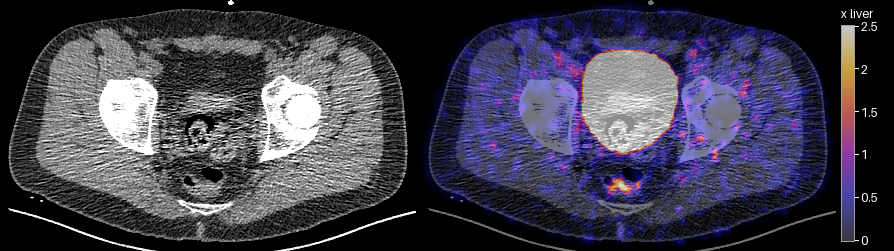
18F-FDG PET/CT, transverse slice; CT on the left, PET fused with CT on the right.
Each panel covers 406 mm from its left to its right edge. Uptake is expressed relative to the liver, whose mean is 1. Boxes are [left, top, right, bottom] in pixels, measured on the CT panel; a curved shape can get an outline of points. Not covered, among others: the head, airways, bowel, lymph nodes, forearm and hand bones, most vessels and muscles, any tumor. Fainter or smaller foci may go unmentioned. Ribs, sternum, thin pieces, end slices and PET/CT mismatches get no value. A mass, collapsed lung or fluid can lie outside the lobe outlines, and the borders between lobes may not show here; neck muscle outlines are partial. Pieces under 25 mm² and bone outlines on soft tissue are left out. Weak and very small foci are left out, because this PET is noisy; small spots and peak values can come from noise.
The slice passes through the pelvis.
Structures:
- Urinary bladder: [186, 92, 232, 109]; peak above 2.5 times the liver's mean, the top of the scale
- Left external iliac or femoral artery: [283, 57, 291, 65]
- Right external iliac or femoral artery: [138, 52, 150, 63]
- Left external iliac or femoral vein: [266, 61, 282, 74]
- Right external iliac or femoral vein: [148, 60, 162, 76]
- Left gluteus maximus: outline 374,135 379,140 376,162 362,182 306,197 257,219 232,217 232,212 244,197 281,171 347,154; mean uptake 0.2 times the liver's
- Right gluteus maximus: outline 46,123 78,148 123,161 142,172 177,204 176,213 173,216 151,213 110,191 49,170 41,159 41,135; mean uptake 0.2 times the liver's
- Left gluteus medius: [328, 78, 376, 156]; mean uptake 0.3 times the liver's
- Right gluteus medius: [44, 55, 90, 145]; mean uptake 0.3 times the liver's
- Left gluteus minimus: [321, 74, 348, 142]; mean uptake 0.4 times the liver's
- Right gluteus minimus: [78, 75, 108, 137]; mean uptake 0.3 times the liver's
- Left iliopsoas: [286, 49, 324, 82]; mean uptake 0.3 times the liver's
- Right iliopsoas: [104, 38, 143, 77]; mean uptake 0.4 times the liver's
- Left ilium and acetabulum: [260, 75, 319, 160]; mean uptake 0.4 times the liver's
- Right ilium and acetabulum: [100, 78, 157, 154]; mean uptake 0.2 times the liver's
- Coccyx or lowest sacrum: [178, 200, 231, 214]
- Left femur: [286, 95, 322, 127]; mean uptake 0.1 times the liver's
Increased uptake in or close to the urinary bladder lies at [162, 50, 257, 153]; peak above 2.5 times the liver's mean, the top of the scale. The bladder's area of uptake on PET is larger than its outline on the CT.
There is increased uptake outside the named organs at [196, 181, 208, 189] (peak above 2.5 times the liver's mean, the top of the scale).